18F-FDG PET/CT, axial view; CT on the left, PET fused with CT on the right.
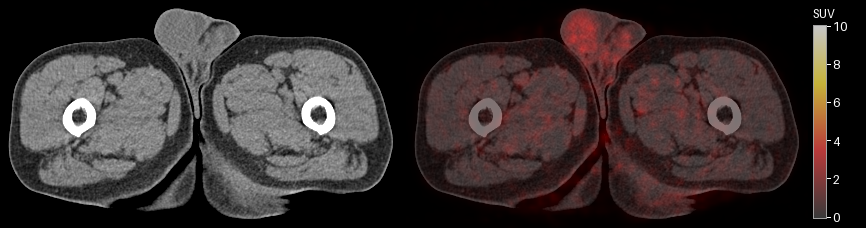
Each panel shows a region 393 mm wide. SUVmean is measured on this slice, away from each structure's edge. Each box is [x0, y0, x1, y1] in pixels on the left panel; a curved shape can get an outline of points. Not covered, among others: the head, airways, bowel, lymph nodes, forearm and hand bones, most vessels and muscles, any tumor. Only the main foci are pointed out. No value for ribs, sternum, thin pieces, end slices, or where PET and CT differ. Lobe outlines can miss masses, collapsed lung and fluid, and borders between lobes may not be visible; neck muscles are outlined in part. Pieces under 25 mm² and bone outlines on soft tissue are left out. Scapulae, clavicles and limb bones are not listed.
Level of the upper thighs, below the pelvic bones.
[{"structure": "left gluteus maximus", "location": "[276, 149, 358, 179]", "uptake": "SUVmean 0.6"}, {"structure": "right gluteus maximus", "location": "[48, 158, 96, 183]", "uptake": "SUVmean 0.5"}]